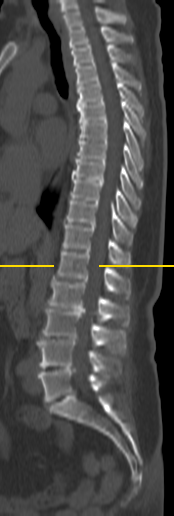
Sagittal CT along the spine; the yellow line, broken over the vertebra, marks the level of the next picture.
The slice is at L1.
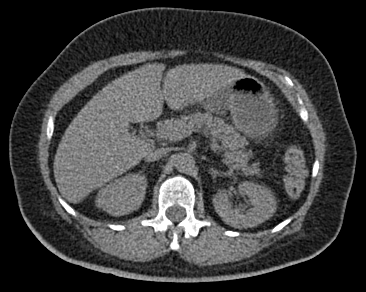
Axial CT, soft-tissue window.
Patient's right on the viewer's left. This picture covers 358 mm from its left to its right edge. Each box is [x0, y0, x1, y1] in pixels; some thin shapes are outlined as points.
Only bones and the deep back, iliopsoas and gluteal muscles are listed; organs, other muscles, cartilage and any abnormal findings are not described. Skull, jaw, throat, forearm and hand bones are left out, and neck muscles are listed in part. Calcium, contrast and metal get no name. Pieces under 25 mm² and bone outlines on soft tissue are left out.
Labeled structures:
- Part of T12: [171, 236, 178, 247]
- L1 vertebra: outline 172,177 184,177 190,182 193,188 191,213 195,219 210,223 200,227 196,235 180,226 188,215 181,204 165,208 165,218 171,224 162,229 155,230 150,224 142,224 143,220 154,219 159,213 160,187
- Left 9th rib: [300, 108, 307, 119]
- Left 10th rib: [312, 160, 318, 175]
- Left 11th rib: [272, 219, 290, 230]
- Left 12th rib: [226, 231, 238, 235]
- Right 10th rib: [48, 117, 53, 136]
- Right 11th rib: [58, 197, 73, 213]
- Right 12th rib: [109, 225, 122, 229]
- Left deep back muscles: [182, 228, 250, 263]
- Right deep back muscles: [94, 228, 168, 258]